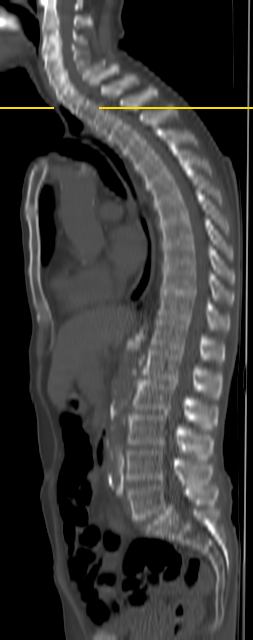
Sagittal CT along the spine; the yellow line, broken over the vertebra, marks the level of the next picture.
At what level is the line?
The line runs through the body of T1.
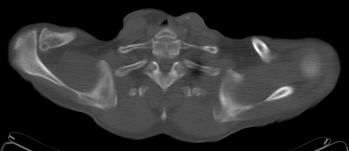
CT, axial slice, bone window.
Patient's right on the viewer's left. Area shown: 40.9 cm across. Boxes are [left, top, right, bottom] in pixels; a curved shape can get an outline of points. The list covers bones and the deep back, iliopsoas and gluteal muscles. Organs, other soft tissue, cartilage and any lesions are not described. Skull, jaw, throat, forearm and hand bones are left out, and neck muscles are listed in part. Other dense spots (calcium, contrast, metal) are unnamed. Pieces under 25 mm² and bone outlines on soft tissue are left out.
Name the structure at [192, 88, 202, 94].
Left 3rd rib.
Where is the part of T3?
At [183, 87, 190, 96] and [138, 87, 146, 94] and [161, 111, 165, 119].
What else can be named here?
Left 2nd rib: [199, 66, 220, 75] and [183, 60, 194, 67]
Left 1st rib: [199, 46, 217, 53] and [182, 42, 195, 47]
T1 vertebra: [153, 41, 178, 57]
Right 1st rib: [118, 44, 146, 52]
Left deep back muscles: [168, 81, 186, 111]
Right deep back muscles: [141, 78, 160, 113]
Left humerus: [300, 56, 320, 79]
Part of T2: [142, 61, 187, 91]
Right scapula: outline 32,31 37,34 36,55 39,60 61,81 76,89 92,89 98,81 100,63 106,63 113,73 115,104 102,108 84,103 68,89 27,72 20,64 16,43 19,38
Right clavicle: [39, 29, 74, 49]
Left scapula: outline 308,50 312,50 315,55 304,58 298,68 300,74 311,82 285,97 261,104 243,118 220,121 215,116 214,105 220,85 228,74 242,77 240,86 246,96 244,100 250,100 277,88 285,79 287,64 297,60
Part of C7: [155, 28, 176, 38]
Right 3rd rib: [129, 89, 137, 94]
Right 2nd rib: [112, 60, 147, 76]
Left clavicle: [253, 39, 276, 62]